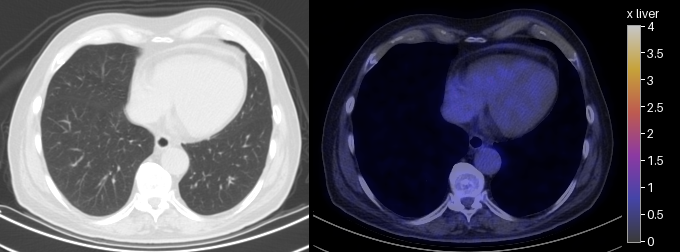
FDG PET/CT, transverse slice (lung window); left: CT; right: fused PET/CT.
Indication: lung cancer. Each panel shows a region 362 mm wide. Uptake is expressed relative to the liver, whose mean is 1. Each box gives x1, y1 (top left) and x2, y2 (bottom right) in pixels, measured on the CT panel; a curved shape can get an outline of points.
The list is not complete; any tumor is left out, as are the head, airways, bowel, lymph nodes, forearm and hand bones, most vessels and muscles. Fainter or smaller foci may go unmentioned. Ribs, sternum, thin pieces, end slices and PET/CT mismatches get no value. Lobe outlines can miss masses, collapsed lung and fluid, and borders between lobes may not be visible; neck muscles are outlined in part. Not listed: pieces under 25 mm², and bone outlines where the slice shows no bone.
Thoracic level.
| Structure | Location | Uptake |
|---|---|---|
| left lower lobe | x1=178 y1=116 x2=272 y2=215 | mean uptake 0.1 times the liver's |
| right lower lobe | x1=41 y1=98 x2=154 y2=215 | mean uptake 0.2 times the liver's |
| right middle lobe | x1=45 y1=43 x2=140 y2=105 | mean uptake 0.1 times the liver's |
| left upper lobe | outline 225,41 240,44 259,65 267,83 272,109 270,115 257,116 231,129 223,129 236,116 246,99 247,64 246,53 | mean uptake 0.1 times the liver's |
| myocardium | outline 223,65 236,69 242,75 245,82 244,95 235,111 219,127 205,134 193,134 184,124 202,125 220,115 238,93 238,77 227,71 212,77 184,104 179,117 175,112 174,102 199,78 | mean uptake 0.4 times the liver's |
| right atrium | x1=129 y1=75 x2=169 y2=122 | mean uptake 0.7 times the liver's |
| left ventricle | x1=180 y1=72 x2=238 y2=125 | mean uptake 0.6 times the liver's |
| right ventricle | x1=152 y1=57 x2=222 y2=102 | mean uptake 0.6 times the liver's |
| aorta | x1=161 y1=147 x2=187 y2=174 | mean uptake 0.7 times the liver's |
| inferior vena cava | x1=128 y1=107 x2=146 y2=123 | - |
| left deep back muscles | x1=159 y1=213 x2=198 y2=230 | mean uptake 0.3 times the liver's |
| right deep back muscles | x1=116 y1=214 x2=151 y2=230 | mean uptake 0.3 times the liver's |
| vertebrae (parts of two levels) | x1=136 y1=165 x2=168 y2=208 and x1=141 y1=208 x2=163 y2=220 | - |
| right ribs | x1=51 y1=57 x2=63 y2=71 and x1=33 y1=97 x2=40 y2=114 and x1=36 y1=135 x2=40 y2=153 and x1=46 y1=177 x2=67 y2=208 and outline 137,194 139,196 138,201 126,215 110,223 100,224 97,222 108,219 123,210 | - |
| left ribs | x1=258 y1=59 x2=265 y2=69 and x1=273 y1=106 x2=280 y2=124 and x1=270 y1=140 x2=274 y2=157 and x1=234 y1=181 x2=262 y2=214 and outline 171,191 174,198 182,206 197,216 199,218 198,220 180,212 170,202 169,194 | - |